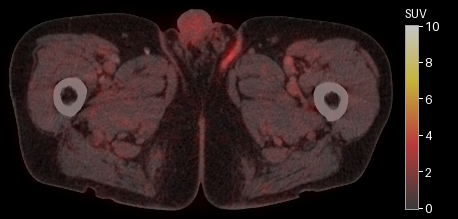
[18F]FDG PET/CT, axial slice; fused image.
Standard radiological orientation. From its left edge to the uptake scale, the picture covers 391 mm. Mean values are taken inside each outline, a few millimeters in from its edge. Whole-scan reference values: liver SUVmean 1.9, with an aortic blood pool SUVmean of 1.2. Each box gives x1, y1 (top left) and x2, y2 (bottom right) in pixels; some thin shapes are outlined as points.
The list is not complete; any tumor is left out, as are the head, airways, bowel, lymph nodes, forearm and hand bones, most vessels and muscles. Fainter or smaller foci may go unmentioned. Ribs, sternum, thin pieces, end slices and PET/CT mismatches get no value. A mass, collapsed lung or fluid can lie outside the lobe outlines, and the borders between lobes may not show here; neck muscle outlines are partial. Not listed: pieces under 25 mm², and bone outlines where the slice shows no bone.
Upper thighs.
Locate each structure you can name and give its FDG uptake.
| Structure | Location | Uptake |
|---|---|---|
| left gluteus maximus | x1=259 y1=140 x2=336 y2=189 | mean SUV 0.5 |
| right gluteus maximus | x1=62 y1=137 x2=148 y2=190 | mean SUV 0.6 |
| left femur | x1=314 y1=82 x2=347 y2=120 | mean SUV 0.5 |
| right femur | x1=53 y1=77 x2=86 y2=115 | mean SUV 0.5 |